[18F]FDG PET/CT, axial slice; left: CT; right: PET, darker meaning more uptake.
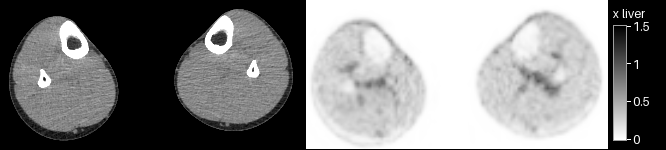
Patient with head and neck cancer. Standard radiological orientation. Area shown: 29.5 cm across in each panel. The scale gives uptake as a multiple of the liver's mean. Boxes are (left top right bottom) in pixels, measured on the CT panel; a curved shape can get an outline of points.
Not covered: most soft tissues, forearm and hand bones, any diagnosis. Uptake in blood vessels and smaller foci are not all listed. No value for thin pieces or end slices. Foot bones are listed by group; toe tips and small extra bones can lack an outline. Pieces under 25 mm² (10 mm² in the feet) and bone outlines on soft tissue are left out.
The slice passes through the lower legs.
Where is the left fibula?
At (247 60 258 77).
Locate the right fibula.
At (38 70 50 87).
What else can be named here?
Left tibia: (205 15 233 54); mean uptake 0.1 times the liver's
Right tibia: (59 21 88 59); mean uptake 0.1 times the liver's